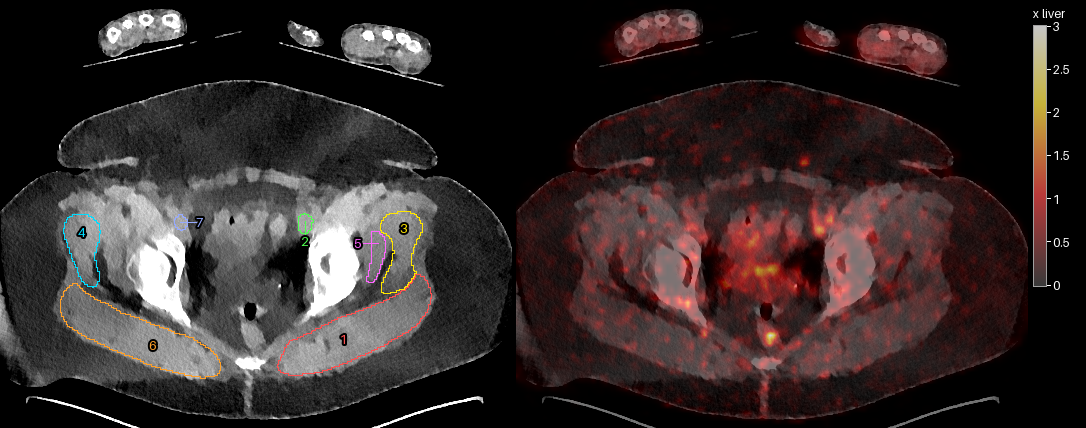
PET/CT with FDG, transverse slice; CT on the left, PET fused with CT on the right.
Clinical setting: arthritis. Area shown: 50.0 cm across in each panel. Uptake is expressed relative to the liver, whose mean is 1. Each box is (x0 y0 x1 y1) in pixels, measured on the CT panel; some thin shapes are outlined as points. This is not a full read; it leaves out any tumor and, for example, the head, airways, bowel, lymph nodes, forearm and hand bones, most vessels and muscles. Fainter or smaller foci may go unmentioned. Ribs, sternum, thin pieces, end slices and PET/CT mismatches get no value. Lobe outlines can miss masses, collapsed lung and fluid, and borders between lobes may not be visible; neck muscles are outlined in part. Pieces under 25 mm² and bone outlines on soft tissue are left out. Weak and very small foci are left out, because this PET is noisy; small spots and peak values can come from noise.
Pelvis.
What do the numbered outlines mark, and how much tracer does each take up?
1: left gluteus maximus, mean uptake 0.2 times the liver's
2: left external iliac or femoral vein, mean uptake 1.0 times the liver's
3: left gluteus medius, mean uptake 0.2 times the liver's
4: right gluteus medius, mean uptake 0.3 times the liver's
5: left gluteus minimus, mean uptake 0.2 times the liver's
6: right gluteus maximus, mean uptake 0.2 times the liver's
7: right external iliac or femoral vein
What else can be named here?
Left external iliac or femoral artery: (311 205 320 218)
Right external iliac or femoral artery: (167 208 177 218)
Right gluteus minimus: (104 243 126 290); mean uptake 0.4 times the liver's
Left iliopsoas: (317 194 364 232); mean uptake 0.3 times the liver's
Right iliopsoas: (132 202 168 236); mean uptake 0.2 times the liver's
Left hip bone around the acetabulum: (304 233 357 320); mean uptake 0.5 times the liver's
Right hip bone around the acetabulum: (141 235 188 324); mean uptake 0.6 times the liver's
Coccyx or lowest sacrum: (236 358 261 367)
Left femur: (327 247 361 281); mean uptake 0.2 times the liver's
Right femur: (127 246 171 291); mean uptake 0.2 times the liver's